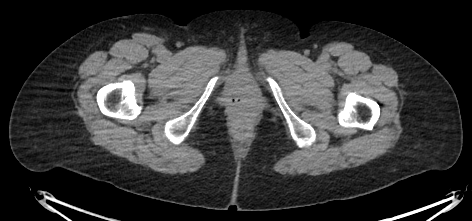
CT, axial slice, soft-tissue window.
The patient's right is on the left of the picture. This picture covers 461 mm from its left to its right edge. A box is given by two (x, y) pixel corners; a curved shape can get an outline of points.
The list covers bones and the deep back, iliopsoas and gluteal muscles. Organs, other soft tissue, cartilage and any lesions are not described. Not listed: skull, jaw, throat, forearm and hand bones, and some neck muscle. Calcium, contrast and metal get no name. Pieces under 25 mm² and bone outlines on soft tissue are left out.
Pelvic level.
[{"structure": "left inferior pubic (ischiopubic) ramus and ischium", "location": "outline (267, 78) (277, 84) (292, 112) (313, 128) (315, 139) (311, 144) (301, 147) (293, 139)"}, {"structure": "right inferior pubic (ischiopubic) ramus and ischium", "location": "outline (215, 77) (217, 79) (186, 136) (177, 144) (170, 141) (164, 130) (166, 123) (189, 111)"}, {"structure": "left femur", "location": "(339, 92)-(379, 129)"}, {"structure": "right femur", "location": "(97, 80)-(140, 118)"}, {"structure": "left gluteus maximus", "location": "(277, 130)-(395, 175)"}, {"structure": "right gluteus maximus", "location": "(89, 120)-(202, 172)"}, {"structure": "right iliopsoas", "location": "(133, 75)-(141, 84)"}]